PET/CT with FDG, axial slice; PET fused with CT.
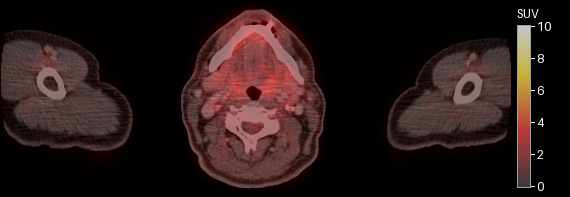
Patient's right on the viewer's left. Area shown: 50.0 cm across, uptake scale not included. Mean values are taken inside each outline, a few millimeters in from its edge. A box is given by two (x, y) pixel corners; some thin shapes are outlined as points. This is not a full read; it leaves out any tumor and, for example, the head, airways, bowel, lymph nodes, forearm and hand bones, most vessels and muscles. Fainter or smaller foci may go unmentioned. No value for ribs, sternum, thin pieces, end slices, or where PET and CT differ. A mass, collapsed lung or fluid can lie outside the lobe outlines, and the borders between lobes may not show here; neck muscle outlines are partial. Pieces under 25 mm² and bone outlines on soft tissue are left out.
Level of the upper cervical spine.
Left humerus, (453, 72)-(481, 103), SUVmean 0.7. Right humerus, (37, 67)-(65, 99), SUVmean 0.8. Cervical vertebra, (226, 105)-(277, 151), SUVmean 1.7.